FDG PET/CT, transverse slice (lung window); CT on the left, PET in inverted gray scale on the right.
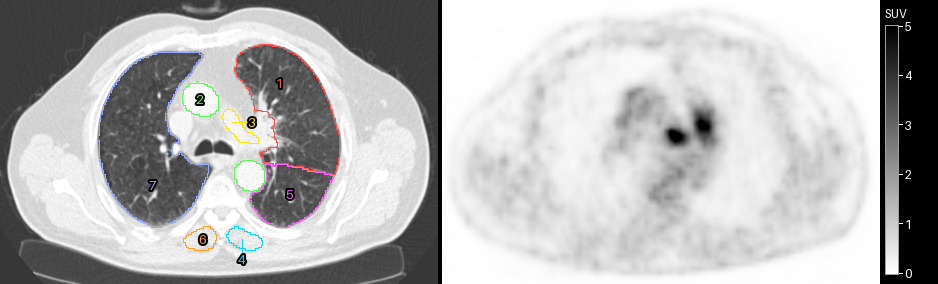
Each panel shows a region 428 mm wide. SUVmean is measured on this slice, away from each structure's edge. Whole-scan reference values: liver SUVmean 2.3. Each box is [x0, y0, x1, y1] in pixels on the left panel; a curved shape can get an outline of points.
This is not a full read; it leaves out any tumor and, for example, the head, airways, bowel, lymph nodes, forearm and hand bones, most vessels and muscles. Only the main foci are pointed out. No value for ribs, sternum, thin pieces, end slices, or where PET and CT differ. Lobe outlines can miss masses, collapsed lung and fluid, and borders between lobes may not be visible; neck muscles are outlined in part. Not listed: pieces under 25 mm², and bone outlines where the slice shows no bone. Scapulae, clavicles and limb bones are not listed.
The slice passes through the chest.
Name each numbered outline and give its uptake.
1: upper lobe of the left lung, mean SUV 0.4, well below the liver
2: aorta, mean SUV 1.6, below the liver
3: pulmonary artery
4: left paraspinal muscles, mean SUV 0.8
5: lower lobe of the left lung, mean SUV 0.3, well below the liver
6: right paraspinal muscles, mean SUV 1.0
7: upper lobe of the right lung, mean SUV 0.3, well below the liver
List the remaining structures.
Lower lobe of the right lung: [208, 166, 212, 176]
Sternum: [196, 33, 224, 47]
Vertebrae (parts of two levels): [202, 177, 239, 207] and [205, 211, 216, 217] and [226, 211, 238, 219] and [206, 217, 238, 234] and [245, 224, 253, 231]; mean SUV 1.8
Right ribs: outline 146,46 147,53 132,60 108,89 99,111 91,153 89,121 100,94 114,72 and [99, 186, 122, 220] and [170, 201, 204, 234] and [132, 228, 158, 240]
Left ribs: outline 276,38 288,42 299,49 306,57 309,57 329,85 322,82 313,67 298,53 287,46 278,45 275,42 and [340, 120, 352, 166] and [322, 183, 344, 220] and outline 241,200 246,211 260,222 272,228 296,231 298,234 290,237 261,234 239,212 238,204
Focal uptake at the edge of the pulmonary artery, at [224, 129, 242, 144]: peak above the display maximum of SUV 5. Focal uptake in the chest, left of the midline, next to the upper lobe of the left lung, at [253, 112, 269, 136]: peak above the display maximum of SUV 5.